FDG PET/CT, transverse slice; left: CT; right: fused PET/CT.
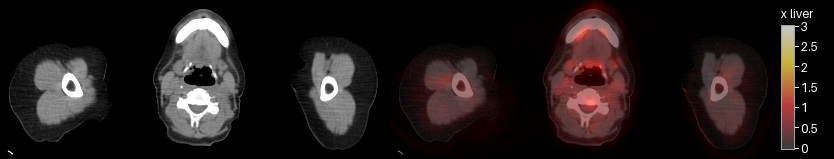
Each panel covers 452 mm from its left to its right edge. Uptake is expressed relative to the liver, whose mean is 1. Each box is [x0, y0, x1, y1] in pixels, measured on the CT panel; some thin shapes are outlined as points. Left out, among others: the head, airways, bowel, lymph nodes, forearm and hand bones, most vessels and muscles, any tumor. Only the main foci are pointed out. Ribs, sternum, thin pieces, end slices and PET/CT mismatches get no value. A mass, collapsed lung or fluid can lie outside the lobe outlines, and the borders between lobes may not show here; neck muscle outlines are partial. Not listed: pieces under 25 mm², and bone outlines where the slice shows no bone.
Level of the middle cervical spine.
Anatomy and uptake:
Left humerus: [320, 77, 337, 100]; mean uptake 0.3 times the liver's
Right humerus: [62, 74, 81, 97]; mean uptake 0.4 times the liver's
Cervical vertebrae (parts of two levels): [193, 89, 204, 94] and [177, 92, 218, 126]